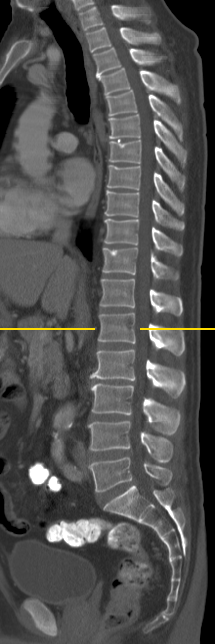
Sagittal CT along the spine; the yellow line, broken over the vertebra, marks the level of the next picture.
The line runs through the body of L1.
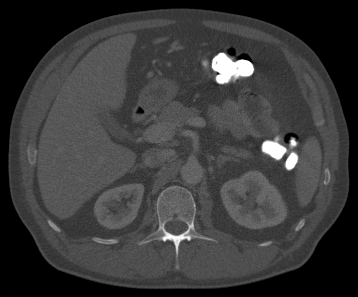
Transverse CT slice, bone window.
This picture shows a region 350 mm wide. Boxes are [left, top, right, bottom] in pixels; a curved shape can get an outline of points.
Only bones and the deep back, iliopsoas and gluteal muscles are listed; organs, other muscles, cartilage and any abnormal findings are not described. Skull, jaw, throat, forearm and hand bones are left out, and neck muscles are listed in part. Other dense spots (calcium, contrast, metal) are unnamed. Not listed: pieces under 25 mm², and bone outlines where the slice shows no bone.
On this slice:
L1: outline 175,186 192,195 195,203 193,228 209,238 182,239 177,254 171,239 139,243 159,228 158,196 166,188
Left rib 10: [323, 168, 329, 184]
Left rib 11: [296, 219, 304, 230]
Left rib 12: [260, 242, 272, 246]
Right rib 10: [28, 147, 36, 164]
Right rib 11: [48, 220, 59, 230]
Right rib 12: [93, 237, 116, 243]
Left paraspinal muscles: [182, 242, 267, 276]
Right paraspinal muscles: [73, 245, 172, 275]
Left psoas muscle: [202, 200, 209, 224]
Right psoas muscle: [143, 211, 150, 224]